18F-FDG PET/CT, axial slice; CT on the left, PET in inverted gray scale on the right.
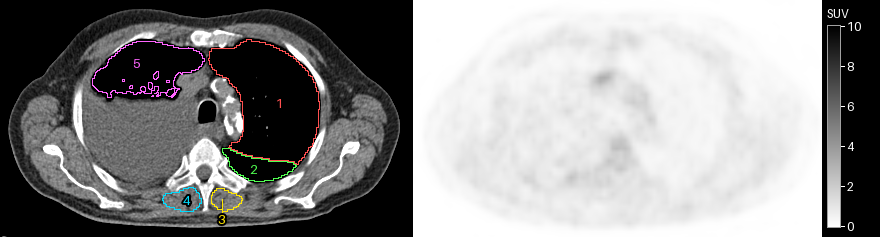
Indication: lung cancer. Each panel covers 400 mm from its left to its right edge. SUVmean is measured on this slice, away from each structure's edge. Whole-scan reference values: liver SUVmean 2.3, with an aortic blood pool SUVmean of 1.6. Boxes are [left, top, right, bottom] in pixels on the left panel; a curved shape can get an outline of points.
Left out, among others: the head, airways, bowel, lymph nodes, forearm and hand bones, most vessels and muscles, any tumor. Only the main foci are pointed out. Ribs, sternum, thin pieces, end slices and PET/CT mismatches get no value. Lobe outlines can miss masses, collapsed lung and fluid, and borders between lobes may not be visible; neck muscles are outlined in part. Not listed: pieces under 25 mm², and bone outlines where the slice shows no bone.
Thoracic level.
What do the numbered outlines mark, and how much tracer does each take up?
1: upper lobe of the left lung, mean SUV 0.4, well below the liver
2: lower lobe of the left lung, mean SUV 0.5, well below the liver
3: left paraspinal muscles, mean SUV 1.0
4: right paraspinal muscles, mean SUV 0.9
5: upper lobe of the right lung, mean SUV 0.5, well below the liver
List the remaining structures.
Left scapula: outline 351,141 358,142 357,150 345,154 338,172 314,189 311,195 313,206 306,207 288,199 275,200 280,196 306,196 319,180 338,168 342,149
Right scapula: outline 46,145 55,145 59,148 63,167 77,182 95,189 111,201 121,202 122,205 101,206 99,197 92,190 78,185 68,177 61,168 57,155 44,151
Sternum: [190, 31, 223, 46]
Vertebrae (parts of two levels): [188, 139, 222, 209] and [169, 173, 192, 191]
Right ribs: [115, 33, 152, 50] and [74, 93, 84, 144] and [167, 158, 187, 184] and [94, 165, 122, 191]
Left ribs: [288, 45, 324, 92] and [308, 130, 324, 163] and [220, 158, 247, 188] and [276, 173, 302, 191]